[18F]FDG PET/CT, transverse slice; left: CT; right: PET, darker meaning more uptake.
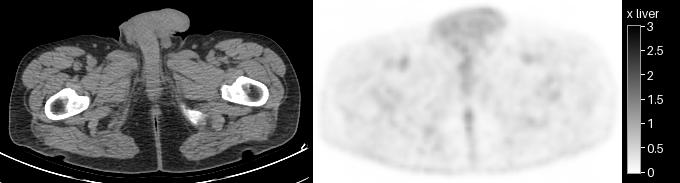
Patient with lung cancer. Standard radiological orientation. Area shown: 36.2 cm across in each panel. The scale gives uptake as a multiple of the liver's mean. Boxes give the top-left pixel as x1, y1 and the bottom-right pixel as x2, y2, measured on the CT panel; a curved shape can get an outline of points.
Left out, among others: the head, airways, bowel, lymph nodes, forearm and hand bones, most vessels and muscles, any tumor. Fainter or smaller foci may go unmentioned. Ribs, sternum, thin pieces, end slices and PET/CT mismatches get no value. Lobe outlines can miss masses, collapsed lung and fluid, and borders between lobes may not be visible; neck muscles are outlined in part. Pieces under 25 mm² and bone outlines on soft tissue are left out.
The slice passes through the pelvis.
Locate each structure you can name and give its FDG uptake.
The left gluteus maximus is at x1=182 y1=113 x2=273 y2=158, about 0.3 x liver. The right gluteus maximus is at x1=36 y1=126 x2=135 y2=157, about 0.3 x liver. Left iliopsoas muscle at x1=226 y1=69 x2=237 y2=78. The left ischium is at x1=183 y1=107 x2=201 y2=123. The left femur is at x1=222 y1=76 x2=268 y2=106, about 0.4 x liver. The right femur is at x1=45 y1=88 x2=88 y2=120, about 0.4 x liver.